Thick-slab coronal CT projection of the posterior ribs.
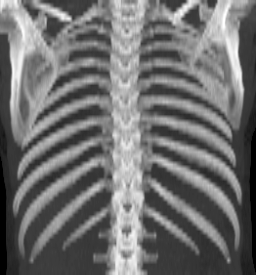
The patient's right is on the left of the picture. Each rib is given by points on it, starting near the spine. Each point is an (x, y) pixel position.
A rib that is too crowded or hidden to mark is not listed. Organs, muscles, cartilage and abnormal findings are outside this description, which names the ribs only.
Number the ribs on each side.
Right 1st rib: (100, 8)
Right 2nd rib: (98, 18) (76, 20)
Right 3rd rib: (97, 28) (76, 32)
Right 4th rib: (96, 45) (75, 46)
Right 5th rib: (95, 62) (74, 65)
Right 6th rib: (95, 78) (74, 84) (53, 97)
Right 7th rib: (95, 101) (74, 105) (54, 117)
Right 8th rib: (96, 120) (75, 126) (55, 138)
Right 9th rib: (97, 141) (76, 151) (56, 162)
Right 10th rib: (97, 160) (76, 174) (55, 188)
Right 11th rib: (97, 187) (76, 203) (55, 224)
Right 12th rib: (97, 217) (75, 234)
Left 1st rib: (158, 8) (178, 20)
Left 2nd rib: (157, 18)
Left 3rd rib: (155, 30) (176, 32)
Left 4th rib: (154, 46) (175, 46)
Left 5th rib: (153, 63) (174, 64)
Left 6th rib: (153, 78) (174, 82) (195, 89)
Left 7th rib: (153, 101) (174, 101) (195, 110)
Left 8th rib: (154, 118) (175, 122) (197, 131)
Left 9th rib: (155, 141) (176, 147) (197, 156)
Left 10th rib: (155, 160) (176, 169) (197, 180)
Left 11th rib: (155, 186) (176, 202) (197, 219)
Left 12th rib: (155, 215) (176, 230) (196, 249)